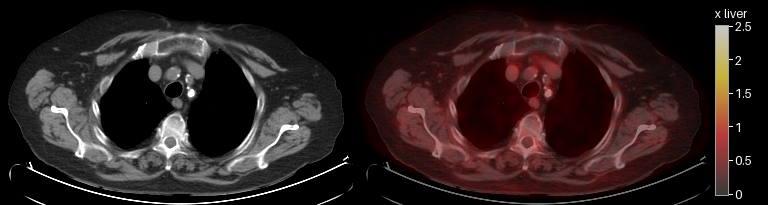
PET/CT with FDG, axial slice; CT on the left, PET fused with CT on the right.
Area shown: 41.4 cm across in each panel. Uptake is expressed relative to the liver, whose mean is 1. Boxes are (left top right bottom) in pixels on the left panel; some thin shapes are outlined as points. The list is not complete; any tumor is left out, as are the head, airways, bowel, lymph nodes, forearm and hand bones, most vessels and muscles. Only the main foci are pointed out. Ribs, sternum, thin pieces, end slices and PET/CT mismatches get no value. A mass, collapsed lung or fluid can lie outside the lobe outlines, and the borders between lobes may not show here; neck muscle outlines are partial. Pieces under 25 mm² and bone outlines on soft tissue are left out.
The slice passes through the chest.
[{"structure": "left lower lobe", "location": "(191 131 241 155)", "uptake": "mean uptake 0.2 times the liver's"}, {"structure": "left upper lobe", "location": "(189 53 254 138)", "uptake": "mean uptake 0.2 times the liver's"}, {"structure": "right upper lobe", "location": "(101 60 171 147)", "uptake": "mean uptake 0.2 times the liver's"}, {"structure": "left deep back muscles", "location": "(172 154 193 170)", "uptake": "mean uptake 0.4 times the liver's"}, {"structure": "right deep back muscles", "location": "(139 152 164 169)", "uptake": "mean uptake 0.4 times the liver's"}, {"structure": "left scapula", "location": "outline 285,124 296,125 297,128 283,131 267,150 266,166 260,167 254,156 245,157 231,164 240,155 258,152 272,143"}, {"structure": "right scapula", "location": "outline 53,106 65,108 71,129 84,141 100,143 109,156 96,147 87,147 82,155 78,156 75,153 78,146 77,139 69,129 66,117 60,112 53,111 51,109"}, {"structure": "sternum", "location": "(154 34 205 55)"}, {"structure": "vertebrae (parts of two levels)", "location": "(163 113 184 132) and (153 129 191 155) and (166 163 170 168)"}, {"structure": "right ribs", "location": "(100 78 111 93) and (93 102 98 116) and (95 128 107 143) and (125 153 137 157)"}, {"structure": "left ribs", "location": "(243 69 254 85) and (257 97 263 111) and (236 128 254 154)"}]